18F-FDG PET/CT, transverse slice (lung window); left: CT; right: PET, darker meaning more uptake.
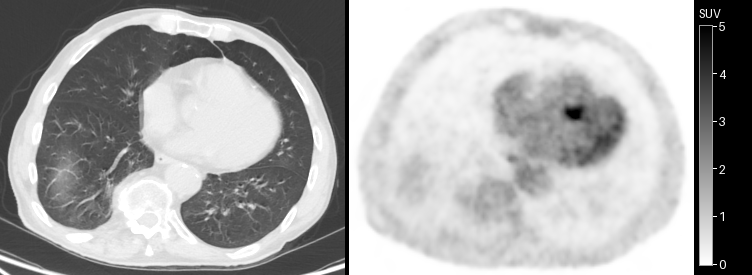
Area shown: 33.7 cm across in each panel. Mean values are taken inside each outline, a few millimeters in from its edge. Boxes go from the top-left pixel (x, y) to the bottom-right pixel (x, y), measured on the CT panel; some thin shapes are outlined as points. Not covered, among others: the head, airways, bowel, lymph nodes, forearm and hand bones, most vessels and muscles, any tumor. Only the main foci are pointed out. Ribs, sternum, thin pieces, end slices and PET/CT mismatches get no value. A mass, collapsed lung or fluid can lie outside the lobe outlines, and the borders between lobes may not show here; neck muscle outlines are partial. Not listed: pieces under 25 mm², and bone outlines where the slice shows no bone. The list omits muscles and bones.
Chest.
[{"structure": "left lower lobe", "location": "(181, 165) to (306, 247)", "uptake": "SUVmean 0.5"}, {"structure": "right lower lobe", "location": "(36, 102) to (154, 230)", "uptake": "SUVmean 0.6"}, {"structure": "right middle lobe", "location": "(50, 29) to (206, 124)", "uptake": "SUVmean 0.3"}, {"structure": "left upper lobe", "location": "outline (233, 40) (243, 40) (266, 49) (280, 63) (298, 92) (312, 132) (311, 165) (307, 178) (286, 165) (255, 164) (275, 145) (281, 133) (281, 114) (275, 99) (240, 65) (228, 59) (218, 45) (218, 42)", "uptake": "SUVmean 0.3"}, {"structure": "right upper lobe", "location": "(121, 25) to (218, 56)"}, {"structure": "myocardium", "location": "outline (247, 92) (259, 93) (272, 102) (278, 116) (276, 135) (254, 160) (233, 167) (218, 165) (215, 157) (242, 154) (252, 148) (265, 132) (267, 118) (256, 104) (229, 113) (211, 106) (215, 101)", "uptake": "SUVmean 2.8"}, {"structure": "left atrium", "location": "(167, 126) to (214, 156)", "uptake": "SUVmean 2.0"}, {"structure": "right atrium", "location": "(142, 72) to (178, 134)", "uptake": "SUVmean 1.9"}, {"structure": "left ventricle", "location": "(195, 105) to (266, 156)", "uptake": "SUVmean 2.6"}, {"structure": "right ventricle", "location": "(195, 65) to (248, 101)", "uptake": "SUVmean 1.7"}, {"structure": "aorta", "location": "(165, 165) to (200, 195) and (184, 102) to (190, 110)", "uptake": "SUVmean 2.0"}]